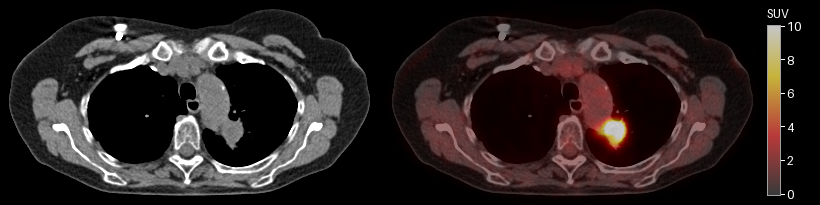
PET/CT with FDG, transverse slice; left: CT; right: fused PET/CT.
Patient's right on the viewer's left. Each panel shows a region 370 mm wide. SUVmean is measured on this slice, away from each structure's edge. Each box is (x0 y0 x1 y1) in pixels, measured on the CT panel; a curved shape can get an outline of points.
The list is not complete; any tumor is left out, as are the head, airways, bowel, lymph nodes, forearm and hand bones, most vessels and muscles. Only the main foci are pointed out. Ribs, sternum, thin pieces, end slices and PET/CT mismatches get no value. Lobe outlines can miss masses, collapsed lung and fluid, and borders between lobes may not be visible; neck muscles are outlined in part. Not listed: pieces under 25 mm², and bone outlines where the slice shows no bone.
Thoracic level.
Lower lobe of the left lung at (204 132 265 165). The upper lobe of the left lung is at (218 63 296 154), mean SUV 0.4. Upper lobe of the right lung (89 66 186 162): mean SUV 0.5. Aorta, (198 75 228 128), mean SUV 1.9. Left paraspinal muscles, (192 165 215 181), mean SUV 0.9. Right paraspinal muscles (156 165 182 181): mean SUV 0.8. The left clavicle is at (206 42 229 60), mean SUV 0.9. The right clavicle is at (150 42 173 59), mean SUV 1.0. Left scapula at outline 313,122 320,123 321,127 308,134 305,145 296,156 287,164 278,167 269,182 254,185 262,177 294,156 303,144 308,128. The right scapula is at outline 60,123 68,128 75,147 81,153 106,171 115,173 123,183 107,181 99,167 89,162 72,147 69,136 63,130 54,129 53,126. Sternum at (196 39 211 51) and (172 43 181 52). Vertebra (175 117 199 148) and (169 155 202 182): mean SUV 1.4. The right ribs are at (110 57 143 73) and (81 95 89 114) and (84 128 92 142) and (99 152 119 167). The left ribs are at (238 52 263 64) and (284 75 296 91) and (298 102 303 113) and (287 123 297 141) and outline 273,154 276,156 268,165 260,170 246,173 220,171 213,163 236,168 260,162.
There is a focus of increased uptake in the left lung field, in or next to the upper lobe of the left lung (peak above the display maximum of SUV 10), at (212 117 244 147).